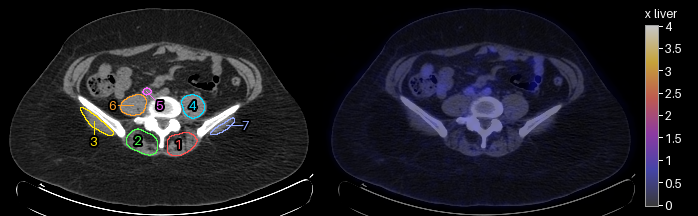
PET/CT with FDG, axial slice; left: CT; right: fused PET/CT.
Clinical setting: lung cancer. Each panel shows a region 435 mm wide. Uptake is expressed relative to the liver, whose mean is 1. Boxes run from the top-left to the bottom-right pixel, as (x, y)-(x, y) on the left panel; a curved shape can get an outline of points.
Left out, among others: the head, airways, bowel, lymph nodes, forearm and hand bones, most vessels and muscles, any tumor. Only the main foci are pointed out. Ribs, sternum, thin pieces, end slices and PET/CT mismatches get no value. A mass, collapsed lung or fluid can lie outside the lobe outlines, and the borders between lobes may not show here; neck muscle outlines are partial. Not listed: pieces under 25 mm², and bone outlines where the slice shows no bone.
Level of the iliac crests.
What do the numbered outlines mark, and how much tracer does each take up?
1: left paraspinal muscles, about 0.3 x liver
2: right paraspinal muscles, about 0.3 x liver
3: right gluteus medius, about 0.2 x liver
4: left psoas muscle, about 0.3 x liver
5: right iliac artery
6: right psoas muscle, about 0.3 x liver
7: left gluteus medius
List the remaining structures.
Left common iliac artery: (163, 88)-(169, 93)
Left common iliac vein: (157, 90)-(166, 95)
Right common iliac vein: (147, 93)-(153, 98)
Left iliac bone: outline (236, 105) (238, 106) (232, 113) (216, 123) (203, 135) (198, 135) (198, 129) (206, 121)
Right iliac bone: outline (80, 96) (117, 121) (124, 134) (119, 136) (80, 101)
Vertebrae (parts of two levels): (160, 97)-(180, 115) and outline (151, 110) (160, 115) (155, 115) (153, 117) (155, 121) (149, 125) (148, 129) (143, 123) (136, 123) (134, 121) (138, 117) (143, 118) (150, 116) (152, 113) and (170, 120)-(179, 129) and outline (154, 123) (156, 123) (156, 126) (160, 131) (165, 130) (170, 124) (175, 127) (175, 130) (171, 130) (163, 137) (162, 147) (159, 146) (160, 136) (154, 130) (149, 129)